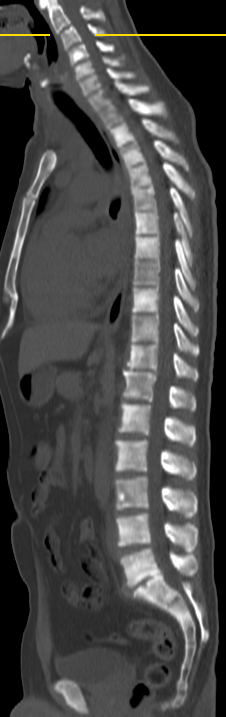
The yellow line on this side view shows where the following axial slice lies.
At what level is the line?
The slice is at C3.
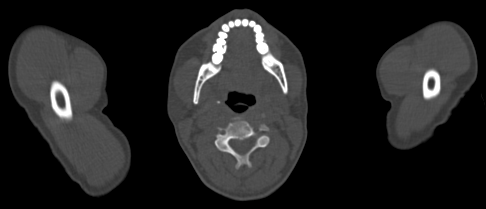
Transverse CT slice, bone window.
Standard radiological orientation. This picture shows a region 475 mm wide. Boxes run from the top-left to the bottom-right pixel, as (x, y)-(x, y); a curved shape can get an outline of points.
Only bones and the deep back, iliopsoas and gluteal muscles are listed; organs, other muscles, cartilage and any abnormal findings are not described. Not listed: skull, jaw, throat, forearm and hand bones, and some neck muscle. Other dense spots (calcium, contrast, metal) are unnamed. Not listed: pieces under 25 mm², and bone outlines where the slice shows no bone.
| Structure | Location |
|---|---|
| C3 vertebra | outline (235, 122) (246, 122) (255, 133) (242, 140) (230, 138) (226, 142) (239, 156) (248, 153) (259, 137) (269, 139) (265, 147) (258, 147) (249, 154) (249, 167) (241, 164) (236, 169) (235, 157) (215, 146) (216, 134) (224, 133) (218, 128) and (259, 125)-(268, 130) |
| left humerus | (422, 68)-(440, 101) |
| right humerus | (50, 81)-(72, 122) |